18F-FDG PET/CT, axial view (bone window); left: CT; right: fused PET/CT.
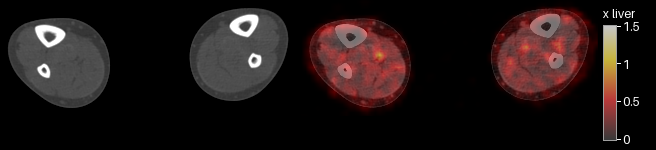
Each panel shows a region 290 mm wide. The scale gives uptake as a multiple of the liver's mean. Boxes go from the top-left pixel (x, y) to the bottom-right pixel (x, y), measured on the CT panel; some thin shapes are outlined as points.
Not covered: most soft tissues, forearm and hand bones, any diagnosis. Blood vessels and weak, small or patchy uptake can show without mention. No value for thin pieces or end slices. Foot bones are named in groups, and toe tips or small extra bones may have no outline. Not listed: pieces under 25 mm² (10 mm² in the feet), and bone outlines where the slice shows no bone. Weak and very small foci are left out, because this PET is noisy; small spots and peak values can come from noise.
Lower legs.
The left fibula is at (247, 52) to (261, 68). The right fibula is at (37, 63) to (50, 78). Left tibia (229, 13) to (259, 37): mean uptake 0.1 times the liver's. Right tibia (34, 24) to (65, 47): mean uptake 0.1 times the liver's.